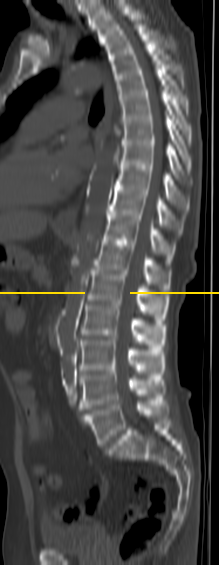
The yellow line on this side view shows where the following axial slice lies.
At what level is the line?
The line runs through the body of L1.
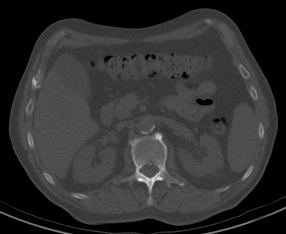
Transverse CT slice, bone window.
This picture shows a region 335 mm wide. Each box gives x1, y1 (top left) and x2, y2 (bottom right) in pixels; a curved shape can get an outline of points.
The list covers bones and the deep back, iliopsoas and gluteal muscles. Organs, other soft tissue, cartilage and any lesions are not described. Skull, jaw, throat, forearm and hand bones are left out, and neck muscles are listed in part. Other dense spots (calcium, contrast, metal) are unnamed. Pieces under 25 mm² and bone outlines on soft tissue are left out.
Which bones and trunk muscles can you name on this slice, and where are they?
| Structure | Location |
|---|---|
| L1 vertebra | outline 140,138 163,142 166,148 164,168 172,178 183,183 180,185 171,182 168,185 163,180 156,180 151,186 149,203 148,187 143,181 122,181 136,171 131,151 |
| left 8th rib | x1=239 y1=64 x2=249 y2=78 |
| left 9th rib | x1=250 y1=87 x2=257 y2=99 |
| left 10th rib | x1=259 y1=124 x2=263 y2=137 |
| left 11th rib | x1=243 y1=165 x2=252 y2=179 |
| left 12th rib | x1=216 y1=186 x2=229 y2=192 |
| right 9th rib | x1=26 y1=100 x2=32 y2=113 |
| right 10th rib | x1=28 y1=132 x2=32 y2=147 |
| right 11th rib | x1=43 y1=172 x2=53 y2=184 |
| right 12th rib | x1=71 y1=193 x2=87 y2=198 |
| left deep back muscles | x1=155 y1=186 x2=211 y2=211 |
| right deep back muscles | x1=90 y1=187 x2=145 y2=211 |
| right psoas | x1=125 y1=160 x2=129 y2=169 |